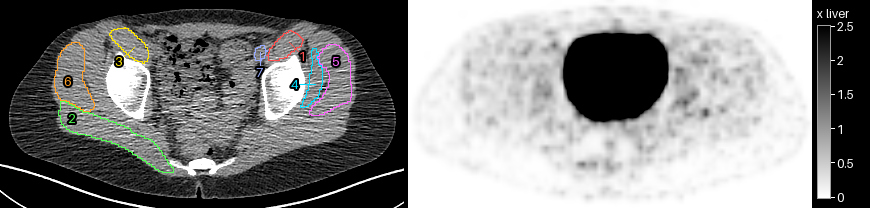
18F-FDG PET/CT, axial slice; CT on the left, PET in inverted gray scale on the right.
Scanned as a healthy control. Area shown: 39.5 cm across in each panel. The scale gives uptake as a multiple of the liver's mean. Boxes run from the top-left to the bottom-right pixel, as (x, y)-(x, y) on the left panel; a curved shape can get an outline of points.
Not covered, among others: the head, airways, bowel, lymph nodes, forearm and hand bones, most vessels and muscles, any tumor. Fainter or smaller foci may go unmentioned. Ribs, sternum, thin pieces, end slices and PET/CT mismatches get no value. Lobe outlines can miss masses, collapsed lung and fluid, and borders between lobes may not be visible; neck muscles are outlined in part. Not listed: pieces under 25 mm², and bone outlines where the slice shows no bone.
The slice passes through the pelvis.
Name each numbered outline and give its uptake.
1: left iliopsoas, mean uptake 0.5 times the liver's
2: right gluteus maximus, mean uptake 0.3 times the liver's
3: right iliopsoas, mean uptake 0.5 times the liver's
4: left gluteus minimus, mean uptake 0.5 times the liver's
5: left gluteus medius, mean uptake 0.5 times the liver's
6: right gluteus medius, mean uptake 0.4 times the liver's
7: left external iliac or femoral vein
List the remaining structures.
Left external iliac or femoral artery: (265, 41)-(273, 49)
Right external iliac or femoral artery: (143, 39)-(151, 46)
Right external iliac or femoral vein: (149, 44)-(157, 57)
Left gluteus maximus: outline (348, 102) (345, 124) (338, 135) (294, 147) (253, 168) (240, 166) (243, 153) (255, 142); mean uptake 0.3 times the liver's
Right gluteus minimus: (86, 52)-(114, 107); mean uptake 0.4 times the liver's
Left ilium and acetabulum: (262, 55)-(304, 120); mean uptake 0.7 times the liver's
Right ilium and acetabulum: (106, 52)-(150, 118); mean uptake 0.7 times the liver's
Sacrum: (169, 158)-(233, 175)
Further areas of uptake in the abdomen or pelvis: (155, 33)-(259, 121); peak over 2.5 x liver, where the scale ends.